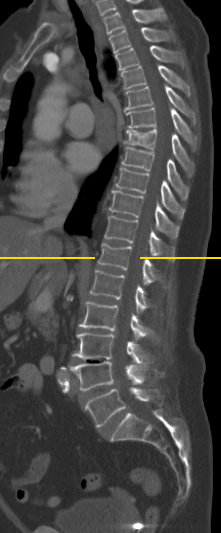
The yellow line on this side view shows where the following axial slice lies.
The line runs through the body of T12.
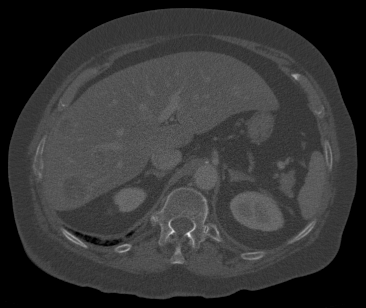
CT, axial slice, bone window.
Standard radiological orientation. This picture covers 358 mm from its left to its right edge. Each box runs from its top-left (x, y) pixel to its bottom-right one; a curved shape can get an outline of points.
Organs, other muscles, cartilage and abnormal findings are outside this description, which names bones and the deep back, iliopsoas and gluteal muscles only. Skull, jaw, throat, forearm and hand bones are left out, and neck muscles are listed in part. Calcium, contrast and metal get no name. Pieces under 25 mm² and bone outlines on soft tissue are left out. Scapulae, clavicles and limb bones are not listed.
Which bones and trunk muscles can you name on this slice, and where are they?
Part of T11 at (171, 247) to (184, 263). T12 vertebra at (157, 187) to (207, 247). Left 8th rib at (316, 107) to (322, 115). Left 9th rib at (323, 141) to (332, 167). The left 10th rib is at (288, 221) to (315, 243). Left 11th rib: (242, 251) to (264, 260). Left 12th rib: (208, 225) to (221, 241). Right 9th rib at (33, 138) to (45, 179). Right 10th rib: (62, 228) to (85, 247). The right 11th rib is at (116, 244) to (130, 252). Left deep back muscles at (186, 244) to (242, 275). Right deep back muscles at (116, 241) to (168, 270).